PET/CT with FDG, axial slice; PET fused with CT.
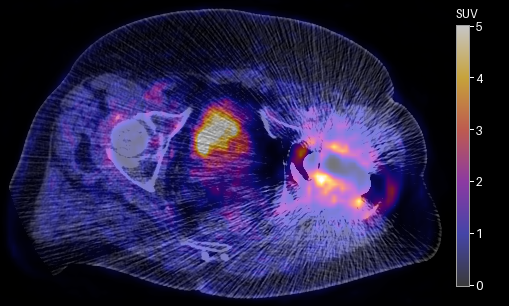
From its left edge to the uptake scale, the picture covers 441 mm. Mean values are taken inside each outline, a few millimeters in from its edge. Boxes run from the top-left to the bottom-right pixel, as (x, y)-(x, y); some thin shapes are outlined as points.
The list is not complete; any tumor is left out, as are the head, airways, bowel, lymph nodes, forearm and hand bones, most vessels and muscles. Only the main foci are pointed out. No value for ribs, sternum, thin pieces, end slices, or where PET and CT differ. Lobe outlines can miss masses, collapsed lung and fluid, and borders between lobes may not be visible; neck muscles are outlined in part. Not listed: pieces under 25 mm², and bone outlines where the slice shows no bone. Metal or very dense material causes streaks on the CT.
The slice passes through the pelvis.
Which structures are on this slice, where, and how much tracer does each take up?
[{"structure": "urinary bladder", "location": "(191, 106)-(238, 165)", "uptake": "peak above SUV 5, the top of the scale"}, {"structure": "left femoral artery", "location": "(310, 109)-(318, 116)"}, {"structure": "right external iliac or femoral artery", "location": "(150, 87)-(159, 96)"}, {"structure": "right external iliac or femoral vein", "location": "(157, 94)-(167, 105)"}, {"structure": "left gluteus maximus", "location": "(237, 229)-(363, 273)", "uptake": "SUVmean 0.8"}, {"structure": "right gluteus maximus", "location": "(37, 183)-(186, 267)", "uptake": "SUVmean 0.7"}, {"structure": "right gluteus medius", "location": "(53, 115)-(87, 179)", "uptake": "SUVmean 0.9"}, {"structure": "right gluteus minimus", "location": "outline (86, 114) (92, 114) (93, 136) (112, 164) (113, 173) (100, 170) (86, 151) (82, 128)", "uptake": "SUVmean 1.1"}, {"structure": "right iliopsoas", "location": "(106, 80)-(152, 110)", "uptake": "SUVmean 0.9"}, {"structure": "left hip bone", "location": "(277, 161)-(336, 219) and (259, 109)-(316, 146)", "uptake": "SUVmean 1.5"}, {"structure": "right hip bone around the acetabulum", "location": "(110, 107)-(192, 191)", "uptake": "SUVmean 0.9"}, {"structure": "sacrum", "location": "(180, 238)-(230, 260)"}, {"structure": "left femur", "location": "(302, 149)-(375, 217)", "uptake": "SUVmean 1.6 away from the focus"}, {"structure": "right femur", "location": "(108, 118)-(150, 157)", "uptake": "SUVmean 0.6"}]
Focal uptake in the left femur, at (316, 174)-(329, 184): peak above SUV 5, the top of the scale.